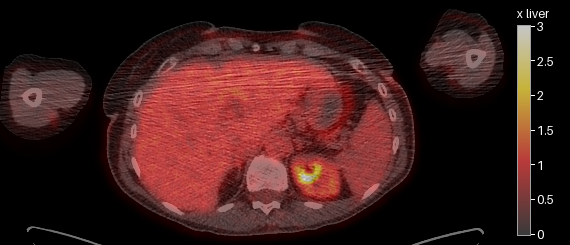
PET/CT with FDG, transverse slice; fused image.
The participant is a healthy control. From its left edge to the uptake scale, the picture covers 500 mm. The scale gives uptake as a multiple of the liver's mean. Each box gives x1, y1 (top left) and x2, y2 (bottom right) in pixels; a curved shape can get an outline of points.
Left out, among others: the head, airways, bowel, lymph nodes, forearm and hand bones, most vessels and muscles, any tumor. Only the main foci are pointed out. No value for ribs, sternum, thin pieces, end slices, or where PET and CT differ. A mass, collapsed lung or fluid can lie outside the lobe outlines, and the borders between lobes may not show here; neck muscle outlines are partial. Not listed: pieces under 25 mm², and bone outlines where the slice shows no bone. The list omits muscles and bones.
Abdomen.
The left adrenal gland is at x1=298 y1=138 x2=306 y2=150. Right adrenal gland: x1=233 y1=160 x2=240 y2=177. The left kidney is at x1=292 y1=155 x2=340 y2=196, mean uptake 1.3 times the liver's. Liver, x1=136 y1=54 x2=331 y2=209, here 1.0 times the whole liver's mean. The spleen is at x1=330 y1=101 x2=390 y2=194, mean uptake 0.8 times the liver's. Stomach, x1=304 y1=77 x2=343 y2=131, mean uptake 0.6 times the liver's. The aorta is at x1=265 y1=131 x2=291 y2=156, mean uptake 0.9 times the liver's. Inferior vena cava x1=232 y1=138 x2=257 y2=159: mean uptake 0.9 times the liver's. Portal and splenic vein at x1=229 y1=108 x2=237 y2=114.
On PET there is increased uptake at x1=299 y1=168 x2=319 y2=182, in or next to the left kidney (peak above 3 times the liver's mean, the top of the scale).